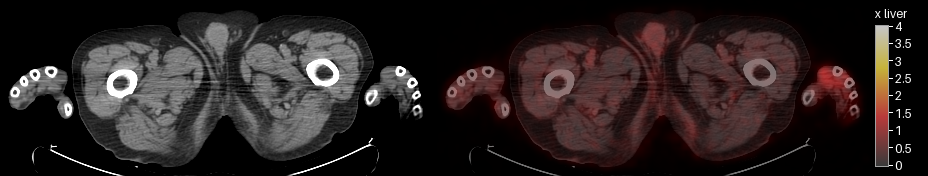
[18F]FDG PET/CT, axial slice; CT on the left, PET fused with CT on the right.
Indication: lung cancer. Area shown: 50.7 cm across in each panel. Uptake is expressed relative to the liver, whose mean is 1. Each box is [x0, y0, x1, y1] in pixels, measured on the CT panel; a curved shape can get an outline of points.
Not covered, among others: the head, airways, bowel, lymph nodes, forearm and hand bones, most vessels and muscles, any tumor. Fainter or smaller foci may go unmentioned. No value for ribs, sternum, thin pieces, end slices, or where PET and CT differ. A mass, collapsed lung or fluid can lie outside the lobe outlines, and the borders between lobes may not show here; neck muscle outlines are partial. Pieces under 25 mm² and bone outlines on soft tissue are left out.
Upper thighs.
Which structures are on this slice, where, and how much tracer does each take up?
| Structure | Location | Uptake |
|---|---|---|
| left gluteus maximus | [275, 93, 327, 144] | mean uptake 0.3 times the liver's |
| right gluteus maximus | [120, 110, 172, 148] | mean uptake 0.3 times the liver's |
| left femur | [306, 58, 339, 86] | mean uptake 0.3 times the liver's |
| right femur | [107, 69, 137, 97] | mean uptake 0.3 times the liver's |